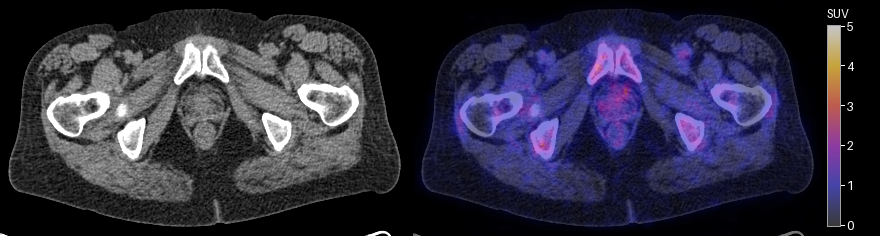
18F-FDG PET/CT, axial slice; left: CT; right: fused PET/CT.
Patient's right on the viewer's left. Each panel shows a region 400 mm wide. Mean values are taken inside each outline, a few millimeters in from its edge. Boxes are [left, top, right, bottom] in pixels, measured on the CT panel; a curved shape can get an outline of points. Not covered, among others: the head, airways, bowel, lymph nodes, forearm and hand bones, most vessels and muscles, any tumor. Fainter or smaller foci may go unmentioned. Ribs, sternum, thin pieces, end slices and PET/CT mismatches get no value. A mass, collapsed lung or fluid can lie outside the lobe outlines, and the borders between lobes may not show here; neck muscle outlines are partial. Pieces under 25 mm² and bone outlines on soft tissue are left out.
Pelvic level.
The right femoral artery is at [124, 51, 131, 58]. Left gluteus maximus, [238, 125, 360, 192], mean SUV 0.5. Right gluteus maximus [53, 140, 189, 200]: mean SUV 0.5. Left iliopsoas muscle [286, 56, 309, 79]: mean SUV 0.8. Right iliopsoas muscle [93, 59, 120, 86]: mean SUV 0.9. Left ischium, [263, 113, 291, 150], mean SUV 1.6. Left pelvic bone, [203, 44, 228, 83], mean SUV 1.7. Right ischium [118, 119, 145, 158]: mean SUV 1.6. The right pubis is at [175, 42, 200, 84], mean SUV 1.8. The left femur is at [297, 83, 358, 125], mean SUV 0.8. Right femur, [47, 90, 110, 136], mean SUV 0.9.